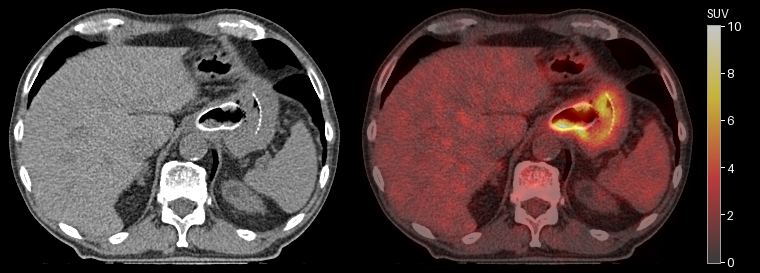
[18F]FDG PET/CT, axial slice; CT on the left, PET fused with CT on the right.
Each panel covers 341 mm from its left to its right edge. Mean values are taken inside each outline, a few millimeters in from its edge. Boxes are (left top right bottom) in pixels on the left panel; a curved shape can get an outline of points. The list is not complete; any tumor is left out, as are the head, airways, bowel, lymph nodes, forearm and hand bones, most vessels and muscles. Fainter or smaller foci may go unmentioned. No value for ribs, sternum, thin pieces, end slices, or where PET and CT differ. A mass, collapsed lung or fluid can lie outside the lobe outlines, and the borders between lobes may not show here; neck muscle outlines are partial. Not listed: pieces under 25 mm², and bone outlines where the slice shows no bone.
Lower chest and upper abdomen.
[{"structure": "right adrenal gland", "location": "(137 161 148 184)"}, {"structure": "left kidney", "location": "(221 179 262 211)"}, {"structure": "liver", "location": "(23 45 196 235)", "uptake": "SUVmean 2.0"}, {"structure": "left lower lobe", "location": "outline 295,75 307,76 316,93 325,143 306,104 296,95 275,86"}, {"structure": "right lower lobe", "location": "outline 58,56 62,58 62,61 43,79 29,100 30,89 40,74 41,68 47,59 54,59"}, {"structure": "right middle lobe", "location": "(49 36 86 58)"}, {"structure": "left upper lobe", "location": "(255 39 299 66)"}, {"structure": "spleen", "location": "(244 121 317 212)", "uptake": "SUVmean 2.2, similar to the liver"}, {"structure": "stomach", "location": "(198 81 279 157) and (192 48 234 80)", "uptake": "SUVmean 4.0; within 1 cm of its outline or inside it: peak SUV 9.9 in this picture"}, {"structure": "aorta", "location": "(180 133 208 157)", "uptake": "SUVmean 1.6, below the liver"}, {"structure": "inferior vena cava", "location": "(134 138 162 157)", "uptake": "SUVmean 1.4, below the liver"}, {"structure": "left deep back muscles", "location": "(189 224 246 251)", "uptake": "SUVmean 1.0"}, {"structure": "right deep back muscles", "location": "(124 222 174 249)", "uptake": "SUVmean 1.0"}, {"structure": "vertebrae (parts of two levels)", "location": "(158 161 205 221) and outline 192,213 202,221 192,223 185,232 186,245 178,245 180,235 177,227 163,219 169,215 183,219", "uptake": "SUVmean 2.5"}, {"structure": "right ribs", "location": "(24 59 42 91) and (15 119 22 138) and (20 165 29 189) and (60 224 79 237) and (109 233 126 243)"}, {"structure": "left ribs", "location": "(308 68 322 98) and (324 122 331 138) and (320 165 328 186) and (284 213 303 229) and (238 230 254 240)"}]